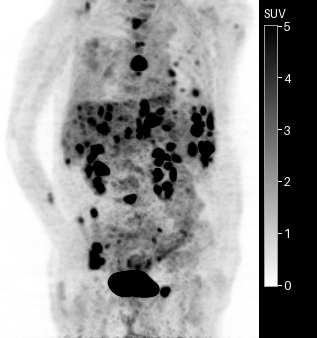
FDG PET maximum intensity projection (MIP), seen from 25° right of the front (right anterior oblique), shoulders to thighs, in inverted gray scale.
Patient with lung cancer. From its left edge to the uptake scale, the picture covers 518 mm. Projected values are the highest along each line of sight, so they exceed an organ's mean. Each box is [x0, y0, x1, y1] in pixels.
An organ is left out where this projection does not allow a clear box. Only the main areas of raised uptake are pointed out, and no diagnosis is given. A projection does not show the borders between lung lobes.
Visible uptake, head to foot:
- Right kidney: [78, 139, 112, 200]; peak over SUV 5, where the scale ends
- Left kidney: [144, 142, 180, 204]; peak over SUV 5, where the scale ends
There is a focus of increased uptake in the chest, near the midline (peak over SUV 5, where the scale ends), at [129, 54, 148, 71]. Increased uptake in the lower chest or upper abdomen, left of the midline covers [135, 98, 165, 133] (peak over SUV 5, where the scale ends). Focal uptake in the abdomen, left of the midline, at [142, 137, 147, 140]: peak over SUV 5, where the scale ends. There is a focus of increased uptake in the lower chest or upper abdomen, left of the midline (peak over SUV 5, where the scale ends), at [189, 112, 205, 127]. There is a focus of increased uptake over the spine (peak over SUV 5, where the scale ends), at [122, 193, 137, 204]. Focal uptake over the right hip bone, at [91, 241, 103, 254]: peak over SUV 5, where the scale ends.
Further increased uptake at [189, 124, 204, 137] (peak over SUV 5, where the scale ends) lies outside the named organs, though on this projection it may overlap them. There is also increased uptake at [107, 259, 159, 297], [197, 139, 215, 157], [164, 142, 182, 163], [186, 140, 198, 156] and [199, 154, 209, 167] on this projection (highest among them: peak over SUV 5, where the scale ends).